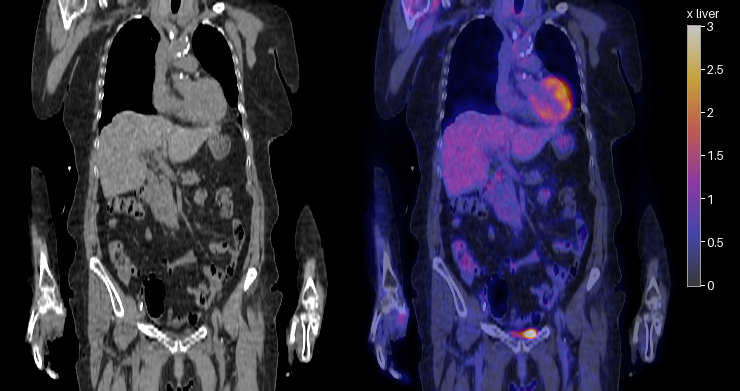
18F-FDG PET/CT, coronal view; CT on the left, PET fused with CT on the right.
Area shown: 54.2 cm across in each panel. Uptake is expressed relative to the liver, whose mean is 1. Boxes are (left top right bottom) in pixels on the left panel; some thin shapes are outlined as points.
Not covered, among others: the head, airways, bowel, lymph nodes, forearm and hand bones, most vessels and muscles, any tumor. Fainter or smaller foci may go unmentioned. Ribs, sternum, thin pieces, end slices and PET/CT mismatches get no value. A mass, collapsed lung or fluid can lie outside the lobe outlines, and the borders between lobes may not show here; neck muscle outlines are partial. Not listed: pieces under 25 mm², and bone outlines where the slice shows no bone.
The plane lies in the middle of the trunk.
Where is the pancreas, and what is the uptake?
At (154 178 172 205) and (182 172 200 184); about 0.6 x liver.
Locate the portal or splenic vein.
At (154 150 173 174).
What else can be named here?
Right pubis: outline 139,325 151,325 152,328 157,328 157,331 164,335 165,338 176,341 175,352 171,352 156,337 149,337 148,334 144,334; about 0.4 x liver
Lower lobe of the right lung: (100 84 154 130); about 0.3 x liver
Middle lobe of the right lung: (105 66 153 99); about 0.3 x liver
Left femoral artery: (221 338 222 343)
Right scapula: (100 0 106 5)
Right atrium: (152 78 181 115); about 0.8 x liver
Pulmonary artery: (174 56 196 71); about 0.7 x liver
Left external iliac or femoral vein: (212 313 219 343)
Heart muscle: outline 197,78 213,78 222,88 227,108 225,118 222,121 217,121 216,124 200,124 199,121 190,121 189,118 185,118 183,112 184,100 190,112 194,116 198,116 199,119 216,119 222,112 222,103 214,84 193,83; up to 2.4 x liver
Upper lobe of the right lung: (108 19 159 68); about 0.2 x liver
Right gluteus medius: (89 282 99 324); about 0.3 x liver
Right lobe of the thyroid: (160 0 174 21); about 0.8 x liver
Aorta: (168 41 186 58) and (171 72 189 90); about 0.7 x liver
Right iliopsoas muscle: (113 282 137 349); about 0.4 x liver
Right gluteus minimus: (96 275 110 318); about 0.4 x liver
Right humerus: (59 0 86 30); about 0.9 x liver
Left pubis: outline 199,328 205,328 204,337 195,340 194,343 190,343 189,346 186,347 185,352 182,352 179,341 184,341 185,338 192,338 193,335 199,331; about 0.5 x liver
Right ventricle: (180 113 183 115)
Left ribs: (203 16 210 24) and (218 28 223 33) and (228 41 231 49) and (233 56 237 62) and (235 69 239 77) and (237 81 241 93) and (238 103 243 112) and (244 131 248 140) and (247 156 249 165)
Stomach with its contents: (208 131 230 159); about 0.8 x liver
Right ribs: (133 13 140 18) and (117 25 122 30) and (103 56 107 62) and (101 69 104 74) and (100 78 103 87) and (99 91 103 99) and (97 109 100 121) and (94 141 97 146) and (94 166 97 177)
Right external iliac or femoral artery: (138 303 142 309)
Left external iliac or femoral artery: (214 310 220 318)
Left iliac bone: (245 269 256 290)
Bladder: (167 328 191 337); peak above the display maximum of 3 x liver
Left iliopsoas muscle: (222 278 244 337); about 0.3 x liver
Right iliac bone: outline 92,256 96,256 96,259 99,260 108,281 114,288 121,303 123,315 116,315 103,278 90,268; about 0.4 x liver
Upper lobe of the left lung: (192 25 237 105) and (239 116 241 121); about 0.3 x liver
Left ventricle: (183 84 221 118); about 1.2 x liver
Liver: (97 113 219 196); mean uptake on this slice 1.0 times the whole liver's mean
Right external iliac or femoral vein: (140 310 145 318)
Left clavicle: (214 3 223 12)
Left lobe of the thyroid: (175 0 191 24); about 0.6 x liver
Increased uptake in or close to the bladder lies at (179 328 192 337); peak above the display maximum of 3 x liver.